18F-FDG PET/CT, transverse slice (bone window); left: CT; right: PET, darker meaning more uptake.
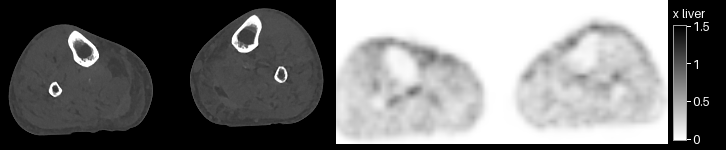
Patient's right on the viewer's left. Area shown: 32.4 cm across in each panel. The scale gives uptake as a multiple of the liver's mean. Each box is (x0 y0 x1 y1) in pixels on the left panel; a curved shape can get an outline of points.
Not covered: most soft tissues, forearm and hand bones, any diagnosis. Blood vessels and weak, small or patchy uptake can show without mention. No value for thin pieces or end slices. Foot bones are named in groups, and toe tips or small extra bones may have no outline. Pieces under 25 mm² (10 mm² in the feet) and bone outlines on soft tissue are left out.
Lower legs.
[{"structure": "left fibula", "location": "(275 65 288 83)"}, {"structure": "right fibula", "location": "(49 81 62 97)"}, {"structure": "left tibia", "location": "(232 13 262 52)", "uptake": "mean uptake 0.3 times the liver's"}, {"structure": "right tibia", "location": "(67 30 99 67)", "uptake": "mean uptake 0.5 times the liver's"}]